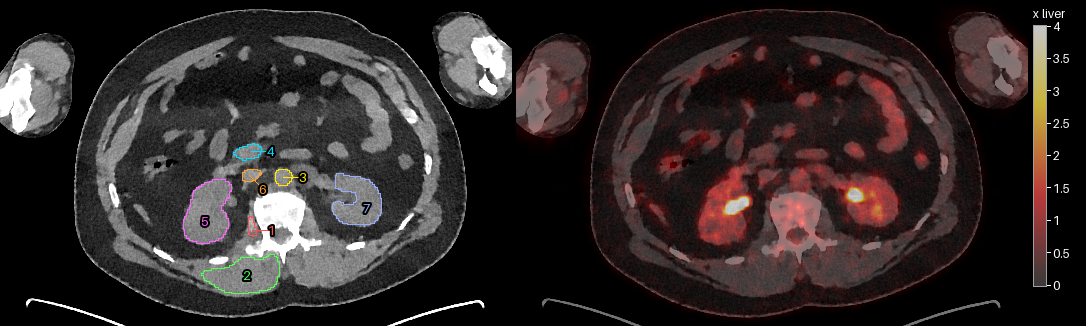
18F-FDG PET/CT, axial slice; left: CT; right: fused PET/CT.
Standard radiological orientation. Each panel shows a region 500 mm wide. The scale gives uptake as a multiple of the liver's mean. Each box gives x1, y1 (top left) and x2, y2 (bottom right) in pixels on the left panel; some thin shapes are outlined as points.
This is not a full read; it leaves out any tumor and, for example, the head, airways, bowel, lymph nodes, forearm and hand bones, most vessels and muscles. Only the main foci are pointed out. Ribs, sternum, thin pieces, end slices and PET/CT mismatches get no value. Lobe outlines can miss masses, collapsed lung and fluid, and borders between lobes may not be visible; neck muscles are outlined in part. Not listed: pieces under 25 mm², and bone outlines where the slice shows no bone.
Abdominal level.
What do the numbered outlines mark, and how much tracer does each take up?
1: right psoas
2: right deep back muscles, mean uptake 0.1 times the liver's
3: aorta, mean uptake 0.9 times the liver's
4: pancreas, mean uptake 0.5 times the liver's
5: right kidney, mean uptake 1.3 times the liver's
6: inferior vena cava
7: left kidney, mean uptake 1.2 times the liver's
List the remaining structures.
Liver: x1=136 y1=207 x2=143 y2=212
Left deep back muscles: x1=289 y1=245 x2=365 y2=284; mean uptake 0.2 times the liver's
Left psoas: x1=306 y1=211 x2=314 y2=230
Left humerus: x1=473 y1=37 x2=503 y2=94; mean uptake 0.2 times the liver's
Right humerus: x1=6 y1=66 x2=34 y2=129; mean uptake 0.2 times the liver's
Vertebra: x1=245 y1=196 x2=320 y2=263; mean uptake 0.8 times the liver's
Right ribs: x1=109 y1=184 x2=119 y2=207 and x1=154 y1=248 x2=174 y2=261 and x1=210 y1=257 x2=228 y2=263
Left ribs: x1=408 y1=111 x2=417 y2=123 and x1=425 y1=156 x2=431 y2=173 and x1=397 y1=214 x2=411 y2=230 and x1=346 y1=242 x2=364 y2=249
On PET there is increased uptake at x1=330 y1=187 x2=349 y2=202 and x1=359 y1=206 x2=364 y2=212, in or next to the left kidney (highest among them: peak above 4 times the liver's mean, the top of the scale). Increased uptake in or close to the right kidney lies at x1=207 y1=196 x2=233 y2=214; peak above 4 times the liver's mean, the top of the scale.